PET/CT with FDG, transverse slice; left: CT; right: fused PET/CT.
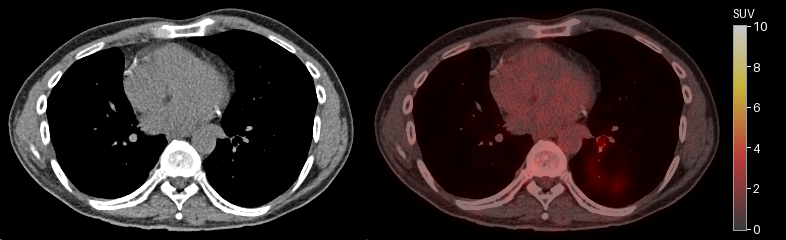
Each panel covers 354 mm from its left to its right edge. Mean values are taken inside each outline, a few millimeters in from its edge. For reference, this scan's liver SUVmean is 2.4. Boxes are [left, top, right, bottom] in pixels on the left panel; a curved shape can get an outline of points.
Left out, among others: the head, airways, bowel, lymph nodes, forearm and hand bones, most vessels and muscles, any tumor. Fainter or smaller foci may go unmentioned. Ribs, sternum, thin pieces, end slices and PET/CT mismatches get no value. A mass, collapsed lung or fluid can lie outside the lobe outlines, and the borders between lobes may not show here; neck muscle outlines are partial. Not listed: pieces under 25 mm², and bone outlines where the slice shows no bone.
Thoracic level.
Left lower lobe, [203, 111, 313, 205], SUVmean 0.5, well below the liver. Right lower lobe [46, 62, 165, 197]: SUVmean 0.4, well below the liver. The right middle lobe is at [75, 48, 122, 62] and [119, 65, 119, 91]. The left upper lobe is at [191, 31, 316, 121], SUVmean 0.4, well below the liver. The myocardium is at [172, 59, 228, 104], SUVmean 1.0, below the liver. Left atrium [143, 96, 213, 133]: SUVmean 1.6, below the liver. Right atrium [120, 63, 165, 113]: SUVmean 1.5, below the liver. Left ventricle, [171, 76, 213, 101], SUVmean 1.6, below the liver. Right ventricle, [142, 43, 199, 85], SUVmean 1.5, below the liver. Aorta, [192, 131, 216, 155], SUVmean 1.7, below the liver. Left deep back muscles [185, 199, 222, 221]: SUVmean 0.9. Right deep back muscles [137, 197, 175, 216]: SUVmean 0.9. Right scapula: [32, 147, 38, 157]. The sternum is at [167, 22, 204, 37]. Vertebrae (parts of two levels) at [160, 140, 201, 178] and [162, 182, 175, 190] and [185, 185, 196, 190] and [163, 190, 196, 209]. Right ribs at [75, 43, 102, 58] and [48, 73, 61, 87] and [37, 96, 45, 113] and [42, 122, 48, 144] and [52, 160, 71, 192] and outline 156,171 160,181 141,201 115,209 99,209 91,204 122,199 144,185. Left ribs at [271, 37, 295, 52] and [306, 63, 319, 78] and [317, 86, 324, 102] and [313, 117, 319, 142] and [293, 157, 312, 190] and outline 201,174 207,184 231,205 243,210 258,210 266,206 267,209 258,215 226,212 206,194 198,181.